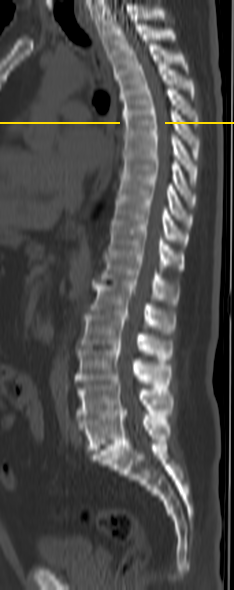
The yellow line on this side view shows where the following axial slice lies.
The line crosses the T6 vertebral body.
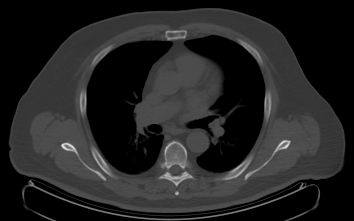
CT, axial slice, bone window.
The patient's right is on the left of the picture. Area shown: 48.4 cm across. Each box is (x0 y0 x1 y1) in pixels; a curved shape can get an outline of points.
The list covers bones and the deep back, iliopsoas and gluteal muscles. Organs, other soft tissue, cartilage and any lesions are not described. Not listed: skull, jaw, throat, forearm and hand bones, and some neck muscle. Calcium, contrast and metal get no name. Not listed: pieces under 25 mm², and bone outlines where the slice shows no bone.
[{"structure": "T6 vertebra", "location": "(164 141 186 168) and (159 172 193 185)"}, {"structure": "left 4th rib", "location": "(239 40 262 64)"}, {"structure": "left 5th rib", "location": "(264 92 270 121)"}, {"structure": "left 6th rib", "location": "outline 251,155 251,160 240,174 229,179 221,179"}, {"structure": "right 4th rib", "location": "(91 46 111 66)"}, {"structure": "right 5th rib", "location": "(80 90 85 116)"}, {"structure": "right 6th rib", "location": "outline 91,147 97,151 113,177 100,167 93,156"}, {"structure": "sternum", "location": "(165 30 186 39)"}, {"structure": "left scapula", "location": "outline 283,140 289,141 288,146 276,151 263,166 245,178 247,173 255,170 267,161 278,144"}, {"structure": "right scapula", "location": "outline 65,142 70,143 76,149 81,160 90,168 100,172 105,179 89,169 73,151 64,149 61,145"}, {"structure": "left deep back muscles", "location": "(180 181 204 193)"}, {"structure": "right deep back muscles", "location": "(146 180 173 193)"}]